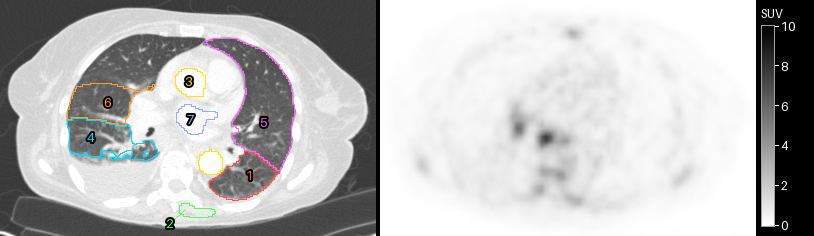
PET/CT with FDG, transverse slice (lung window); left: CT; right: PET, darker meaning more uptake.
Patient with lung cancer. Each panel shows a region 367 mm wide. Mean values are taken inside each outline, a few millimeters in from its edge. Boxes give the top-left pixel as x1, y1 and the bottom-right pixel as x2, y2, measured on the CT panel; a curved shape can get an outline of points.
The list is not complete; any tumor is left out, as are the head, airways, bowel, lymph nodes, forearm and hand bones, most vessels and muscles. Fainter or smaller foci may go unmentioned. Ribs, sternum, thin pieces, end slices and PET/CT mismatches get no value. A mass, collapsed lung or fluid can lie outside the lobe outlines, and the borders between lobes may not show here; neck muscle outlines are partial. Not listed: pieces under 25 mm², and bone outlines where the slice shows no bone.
The slice passes through the chest.
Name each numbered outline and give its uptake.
1: left lower lobe, SUVmean 0.5
2: left deep back muscles, SUVmean 0.7
3: aorta, SUVmean 1.1
4: right lower lobe, SUVmean 0.6
5: left upper lobe, SUVmean 0.3
6: right middle lobe, SUVmean 0.4
7: left atrium
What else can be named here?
Right upper lobe: x1=76 y1=34 x2=203 y2=90; SUVmean 0.3
Right atrium: x1=159 y1=61 x2=174 y2=83
Junction of the right ventricular outflow tract and the main pulmonary artery: x1=207 y1=58 x2=235 y2=91
Pulmonary artery: x1=139 y1=114 x2=160 y2=127
Right deep back muscles: x1=135 y1=200 x2=169 y2=214
Left scapula: x1=288 y1=165 x2=311 y2=188
Right scapula: x1=39 y1=160 x2=50 y2=172
Sternum: x1=179 y1=25 x2=203 y2=35
Vertebrae (parts of two levels): x1=147 y1=151 x2=201 y2=205 and x1=171 y1=203 x2=176 y2=210; SUVmean 2.4
Right ribs: x1=79 y1=48 x2=101 y2=73 and x1=59 y1=97 x2=68 y2=113 and x1=61 y1=129 x2=68 y2=145 and x1=70 y1=166 x2=85 y2=191 and x1=106 y1=197 x2=138 y2=207
Left ribs: x1=280 y1=63 x2=292 y2=80 and x1=293 y1=97 x2=300 y2=111 and x1=292 y1=123 x2=299 y2=140 and x1=281 y1=154 x2=292 y2=179 and x1=219 y1=200 x2=257 y2=210
A focus of increased uptake lies in the chest, near the midline, at x1=159 y1=132 x2=173 y2=145; peak SUV 7.8 in this picture. A focus of increased uptake lies in the chest, right of the midline, next to the pulmonary artery and the right lower lobe, at x1=135 y1=124 x2=141 y2=133; peak SUV 5.7 in this picture.